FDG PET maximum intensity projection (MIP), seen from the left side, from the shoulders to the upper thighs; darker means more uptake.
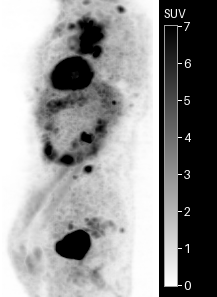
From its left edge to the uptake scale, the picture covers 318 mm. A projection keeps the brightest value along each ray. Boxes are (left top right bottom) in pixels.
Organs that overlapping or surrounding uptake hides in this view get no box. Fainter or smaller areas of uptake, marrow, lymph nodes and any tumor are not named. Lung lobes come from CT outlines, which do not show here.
The heart is at (44 47 107 93), peak over SUV 7, where the scale ends. Urinary bladder, (53 229 92 261), peak over SUV 7, where the scale ends. Kidney region, (70 112 112 165), peak over SUV 7, where the scale ends.
Focal uptake at the level of the abdomen, at (78 130 95 143): peak over SUV 7, where the scale ends. Increased uptake at the level of the chest covers (66 13 109 62) (peak over SUV 7, where the scale ends). Focal uptake at the level of the abdomen, at (82 164 93 174): peak over SUV 7, where the scale ends. Focal uptake at the level of the lower chest or upper abdomen, at (111 100 117 105): peak over SUV 7, where the scale ends. Focal uptake at the level of the lower neck or upper chest, at (116 5 125 14): peak SUV 6.5 in this picture. A focus of increased uptake lies at the level of the chest, at (105 92 112 100); peak SUV 5.3 in this picture.
Further areas of uptake project over the abdomen or pelvis at (43 140 76 167), (44 121 58 134), (90 230 99 237), (89 223 99 230), (67 223 73 230) and (86 220 94 225); brightest of these: peak over SUV 7, where the scale ends.